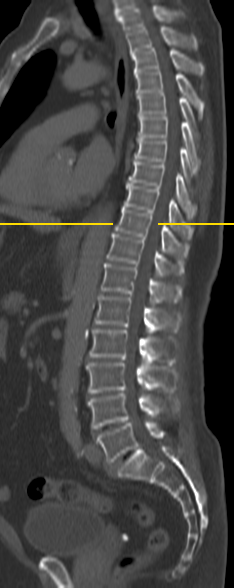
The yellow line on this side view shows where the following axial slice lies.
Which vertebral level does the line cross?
Level: T10.
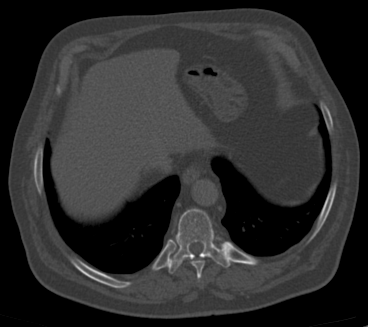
CT, axial slice, bone window.
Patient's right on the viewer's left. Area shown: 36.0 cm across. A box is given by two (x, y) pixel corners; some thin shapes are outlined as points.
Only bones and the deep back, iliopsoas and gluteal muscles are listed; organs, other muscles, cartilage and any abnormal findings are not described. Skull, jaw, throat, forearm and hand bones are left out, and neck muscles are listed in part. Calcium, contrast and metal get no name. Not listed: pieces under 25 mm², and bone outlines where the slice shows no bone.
| Structure | Location |
|---|---|
| part of T9 | (192, 261)-(204, 279) |
| T10 | (168, 207)-(229, 272) |
| left rib 8 | (319, 101)-(332, 129) |
| left rib 9 | outline (333, 183) (335, 183) (335, 191) (331, 208) (318, 231) (309, 240) (318, 226) (319, 216) |
| left rib 10 | outline (216, 237) (251, 256) (258, 263) (252, 265) (233, 261) (230, 255) (219, 246) (221, 241) |
| right rib 8 | (35, 146)-(41, 192) |
| right rib 9 | outline (68, 256) (75, 256) (91, 269) (113, 280) (129, 283) (124, 286) (112, 286) (99, 282) (76, 268) |
| right rib 10 | (152, 240)-(176, 270) |
| left paraspinal muscles | (204, 264)-(260, 289) |
| right paraspinal muscles | (139, 267)-(194, 299) |